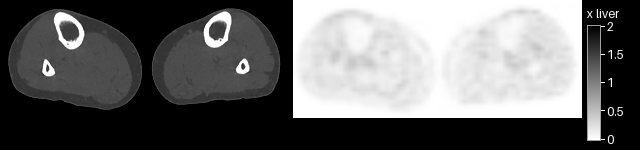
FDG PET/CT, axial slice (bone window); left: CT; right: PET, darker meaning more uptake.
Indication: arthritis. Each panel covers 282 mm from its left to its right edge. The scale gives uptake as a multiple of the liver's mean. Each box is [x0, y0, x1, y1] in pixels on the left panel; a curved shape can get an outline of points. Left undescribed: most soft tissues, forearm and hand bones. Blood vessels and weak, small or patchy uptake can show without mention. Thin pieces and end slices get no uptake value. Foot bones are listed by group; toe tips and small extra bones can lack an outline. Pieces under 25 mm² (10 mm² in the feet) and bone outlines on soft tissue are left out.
The slice passes through the lower legs.
| Structure | Location | Uptake |
|---|---|---|
| left fibula | [236, 57, 249, 75] | - |
| right fibula | [41, 59, 54, 76] | - |
| left tibia | [203, 9, 232, 48] | mean uptake 0.1 times the liver's |
| right tibia | [54, 11, 83, 50] | mean uptake 0.1 times the liver's |